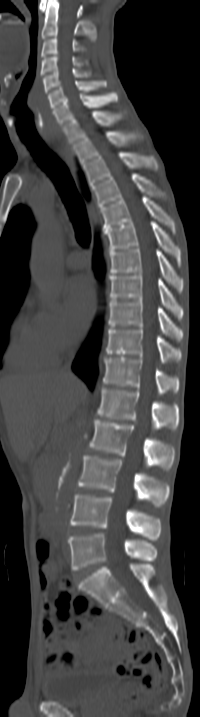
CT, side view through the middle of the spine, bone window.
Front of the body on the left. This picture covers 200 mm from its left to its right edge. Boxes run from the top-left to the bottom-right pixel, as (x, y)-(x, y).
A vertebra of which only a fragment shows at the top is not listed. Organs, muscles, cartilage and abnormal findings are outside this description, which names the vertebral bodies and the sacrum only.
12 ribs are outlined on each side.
Levels are numbered from the top of the neck down, with 7 cervical, then 12 thoracic (whether or not they carry ribs), then lumbar. Counted this way, this spine has four lumbar vertebrae, the last being L4. Such a spine can be numbered in other ways too.
Vertebral levels from the top down:
- C2: (42, 0)-(59, 38) (cut by the top edge)
- C3: (43, 39)-(56, 53)
- C4: (42, 57)-(56, 71)
- C5: (43, 75)-(58, 88)
- C6: (49, 91)-(63, 105)
- C7: (54, 106)-(71, 121)
- T1: (64, 123)-(81, 140)
- T2: (75, 141)-(95, 160)
- T3: (85, 160)-(106, 181)
- T4: (96, 180)-(119, 203)
- T5: (101, 203)-(130, 225)
- T6: (107, 225)-(137, 248)
- T7: (111, 250)-(139, 272)
- T8: (111, 276)-(141, 296)
- T9: (109, 303)-(141, 324)
- T10: (106, 330)-(141, 353)
- T11: (103, 357)-(139, 385)
- T12: (100, 390)-(137, 416)
- L1: (92, 423)-(131, 452)
- L2: (79, 456)-(120, 488)
- L3: (72, 495)-(110, 526)
- L4: (70, 534)-(105, 567)
- Sacrum and coccyx: (78, 564)-(183, 707)